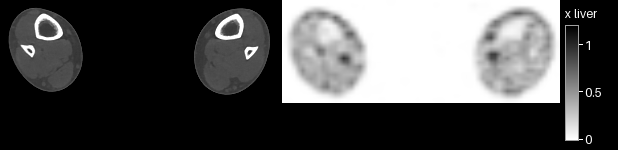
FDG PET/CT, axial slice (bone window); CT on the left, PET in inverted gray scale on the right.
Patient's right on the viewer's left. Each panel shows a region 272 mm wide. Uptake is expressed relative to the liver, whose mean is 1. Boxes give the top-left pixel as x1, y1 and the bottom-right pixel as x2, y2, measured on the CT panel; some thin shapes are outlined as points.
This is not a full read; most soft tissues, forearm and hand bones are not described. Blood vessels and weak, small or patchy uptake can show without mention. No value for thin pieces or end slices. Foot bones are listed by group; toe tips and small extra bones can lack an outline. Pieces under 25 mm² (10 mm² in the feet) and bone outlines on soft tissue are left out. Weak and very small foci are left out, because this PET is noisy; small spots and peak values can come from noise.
Lower legs.
[{"structure": "left fibula", "location": "x1=244 y1=46 x2=257 y2=59"}, {"structure": "right fibula", "location": "x1=22 y1=45 x2=34 y2=56"}, {"structure": "left tibia", "location": "x1=215 y1=13 x2=245 y2=41", "uptake": "about 0.1 x liver"}, {"structure": "right tibia", "location": "x1=34 y1=13 x2=62 y2=41", "uptake": "about 0.1 x liver"}]